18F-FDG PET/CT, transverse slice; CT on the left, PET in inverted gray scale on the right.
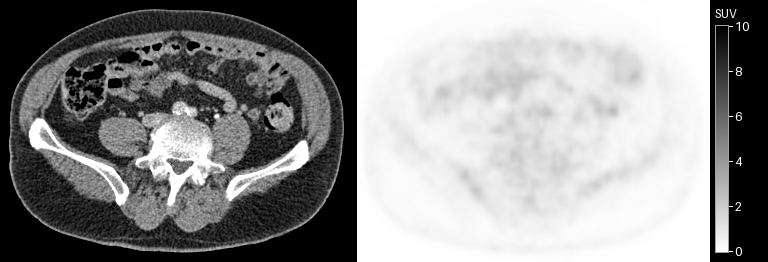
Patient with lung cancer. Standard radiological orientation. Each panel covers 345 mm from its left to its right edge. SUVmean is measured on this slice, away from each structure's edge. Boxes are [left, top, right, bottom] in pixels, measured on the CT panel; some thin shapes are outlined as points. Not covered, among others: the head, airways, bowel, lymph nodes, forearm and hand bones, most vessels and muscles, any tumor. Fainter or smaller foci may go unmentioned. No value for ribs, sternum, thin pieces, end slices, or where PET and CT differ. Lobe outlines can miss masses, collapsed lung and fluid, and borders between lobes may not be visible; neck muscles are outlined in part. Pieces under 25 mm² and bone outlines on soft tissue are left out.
Lower abdomen, at the iliac crests.
| Structure | Location | Uptake |
|---|---|---|
| left common iliac artery | [187, 107, 196, 117] | - |
| right common iliac artery | [171, 102, 186, 115] | - |
| right common iliac vein | [142, 113, 166, 127] | - |
| left deep back muscles | [177, 188, 224, 229] | SUVmean 0.8 |
| right deep back muscles | [130, 178, 167, 226] | SUVmean 0.8 |
| left gluteus medius | [245, 175, 287, 195] | - |
| right gluteus medius | [43, 152, 110, 198] | SUVmean 0.6 |
| left psoas | [214, 115, 247, 161] | SUVmean 0.8 |
| right psoas | [100, 118, 144, 154] | SUVmean 0.8 |
| left ilium | outline 302,139 306,141 309,155 300,167 257,178 228,200 227,188 231,179 275,164 | SUVmean 1.2 |
| right ilium | outline 36,118 46,122 53,137 70,152 112,167 129,192 124,203 117,204 107,179 92,167 47,147 33,146 30,128 | SUVmean 1.2 |
| vertebra | outline 167,124 181,128 194,139 207,138 209,149 206,157 224,168 223,171 210,172 203,183 193,174 187,175 170,204 170,172 164,169 153,174 149,167 136,164 137,159 153,149 153,135 | SUVmean 1.6 |